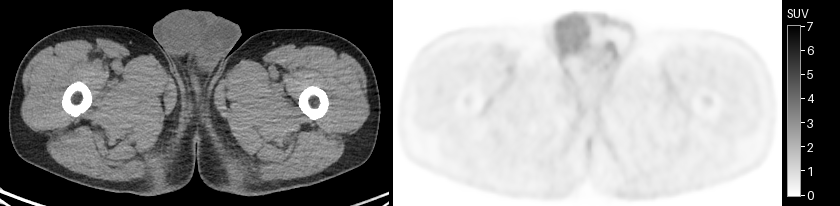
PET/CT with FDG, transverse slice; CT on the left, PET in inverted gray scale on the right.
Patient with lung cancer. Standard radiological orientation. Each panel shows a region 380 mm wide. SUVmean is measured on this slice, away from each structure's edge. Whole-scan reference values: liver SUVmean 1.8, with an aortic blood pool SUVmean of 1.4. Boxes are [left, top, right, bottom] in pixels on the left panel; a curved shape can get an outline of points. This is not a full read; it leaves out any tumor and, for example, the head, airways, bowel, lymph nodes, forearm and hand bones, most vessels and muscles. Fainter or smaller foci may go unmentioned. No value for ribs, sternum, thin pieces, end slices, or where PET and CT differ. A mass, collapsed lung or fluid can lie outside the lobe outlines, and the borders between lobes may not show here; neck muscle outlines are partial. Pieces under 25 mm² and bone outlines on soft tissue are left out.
Level of the upper thighs, below the pelvic bones.
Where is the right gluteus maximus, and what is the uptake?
At [52, 130, 142, 178]; SUVmean about 0.5.
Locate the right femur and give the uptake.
At [62, 82, 91, 116]; SUVmean about 0.4.
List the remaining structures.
Left gluteus maximus: [264, 132, 338, 177]; SUVmean about 0.5
Left femur: [298, 86, 328, 119]; SUVmean about 0.5